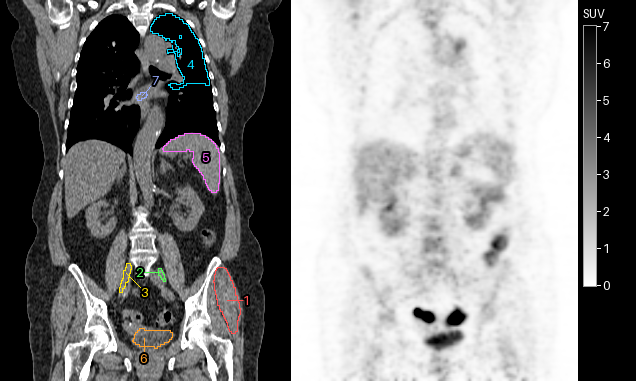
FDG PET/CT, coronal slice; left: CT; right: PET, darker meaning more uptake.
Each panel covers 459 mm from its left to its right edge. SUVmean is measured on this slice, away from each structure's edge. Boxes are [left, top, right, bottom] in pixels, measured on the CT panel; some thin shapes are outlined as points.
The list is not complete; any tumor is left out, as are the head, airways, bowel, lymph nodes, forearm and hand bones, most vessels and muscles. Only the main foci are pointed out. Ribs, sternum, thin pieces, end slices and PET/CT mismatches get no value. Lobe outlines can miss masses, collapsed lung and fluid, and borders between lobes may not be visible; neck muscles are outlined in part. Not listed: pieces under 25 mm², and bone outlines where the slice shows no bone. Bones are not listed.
The plane lies in the back part of the trunk.
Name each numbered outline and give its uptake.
1: left gluteus medius, mean SUV 0.6
2: left iliac artery
3: right iliac vein
4: upper lobe of the left lung, mean SUV 0.3, well below the liver
5: spleen, mean SUV 1.8, similar to the liver
6: bladder, peak above the display maximum of SUV 7
7: left atrium
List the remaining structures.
Left adrenal: [160, 158, 171, 172]
Right adrenal: [116, 160, 125, 181]
Left kidney: [172, 186, 204, 230]; mean SUV 2.7, above the liver
Right kidney: [85, 199, 115, 237] and [114, 197, 117, 204]; mean SUV 2.8, above the liver
Liver: [64, 139, 124, 217]; mean SUV 2.0
Lower lobe of the left lung: [156, 84, 218, 147]; mean SUV 0.4, well below the liver
Lower lobe of the right lung: [65, 79, 139, 153] and [121, 90, 131, 98] and [131, 60, 138, 74]; mean SUV 0.3, well below the liver
Upper lobe of the right lung: [74, 15, 138, 95]; mean SUV 0.3, well below the liver
Stomach with its contents: [161, 150, 171, 155]
Aorta: [133, 105, 163, 204] and [144, 36, 165, 63]; mean SUV 1.5, below the liver
Left iliac vein: outline 151,268 155,270 155,273 162,280 163,284 171,289 174,299 166,296 162,289 151,281; mean SUV 1.3, below the liver
Pulmonary artery: [159, 56, 174, 70]; mean SUV 1.6, below the liver
Right gluteus medius: [51, 272, 73, 346]; mean SUV 0.7
Left gluteus minimus: [205, 285, 225, 333]; mean SUV 0.5
Right gluteus minimus: [68, 289, 86, 339]; mean SUV 0.6
Left iliopsoas muscle: [160, 233, 204, 297]; mean SUV 0.9
Right iliopsoas muscle: [87, 231, 125, 299]; mean SUV 1.0
Increased uptake in or close to the right kidney lies at [95, 205, 100, 209]; SUV up to 5.2 here.
There is a focus of increased uptake in the chest, left of the midline, next to the upper lobe of the left lung and the aorta (SUV up to 3.9 here), at [167, 41, 172, 52].
There is increased uptake outside the named organs at [200, 236, 212, 250] and [195, 251, 202, 258] (highest among them: SUV up to 6.6 here). Uptake is also increased at [154, 310, 174, 326] and [122, 308, 144, 324] (highest among them: peak above the display maximum of SUV 7).